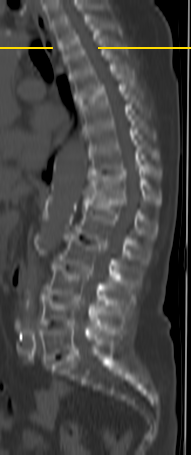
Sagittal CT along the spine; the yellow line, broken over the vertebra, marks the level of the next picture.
Level: T4.
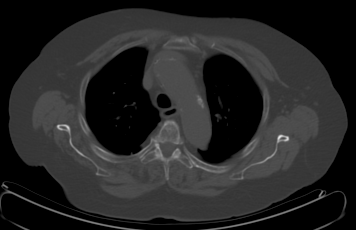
Axial CT, bone window.
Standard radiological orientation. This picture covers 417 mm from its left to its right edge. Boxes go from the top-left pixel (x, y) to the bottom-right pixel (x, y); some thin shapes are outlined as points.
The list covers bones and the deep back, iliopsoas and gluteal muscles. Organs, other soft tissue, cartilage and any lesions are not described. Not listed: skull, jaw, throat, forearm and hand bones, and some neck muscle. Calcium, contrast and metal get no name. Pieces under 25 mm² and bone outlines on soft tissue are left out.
| Structure | Location |
|---|---|
| T4 vertebra | (157, 122) to (180, 144) and (160, 158) to (175, 179) |
| part of T5 | (141, 145) to (163, 163) and (167, 149) to (191, 167) |
| sternum | (164, 37) to (196, 49) |
| left scapula | outline (280, 134) (286, 135) (288, 140) (281, 141) (271, 157) (261, 163) (248, 167) (243, 172) (241, 178) (231, 176) (233, 173) (239, 172) (249, 165) (269, 156) (275, 150) (277, 137) |
| right scapula | outline (59, 124) (68, 125) (72, 144) (107, 172) (97, 174) (97, 168) (94, 163) (76, 151) (70, 143) (69, 134) (64, 130) (58, 129) (57, 125) |
| left deep back muscles | (171, 163) to (196, 183) |
| right deep back muscles | (135, 161) to (162, 181) |
| right ribs | (113, 35) to (146, 56) and (80, 65) to (92, 102) and (77, 107) to (89, 135) and outline (151, 137) (157, 141) (152, 148) (141, 158) (130, 161) (109, 161) (99, 156) (93, 148) (96, 146) (116, 157) (129, 157) (145, 148) (151, 142) |
| left ribs | (260, 92) to (268, 126) and (231, 139) to (257, 161) and outline (183, 146) (191, 155) (204, 163) (216, 167) (230, 166) (224, 172) (208, 171) (196, 166) (187, 155) |